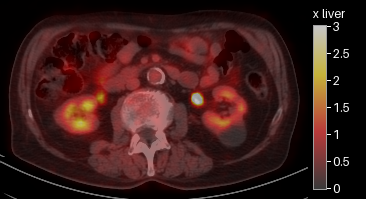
FDG PET/CT, transverse slice; PET fused with CT.
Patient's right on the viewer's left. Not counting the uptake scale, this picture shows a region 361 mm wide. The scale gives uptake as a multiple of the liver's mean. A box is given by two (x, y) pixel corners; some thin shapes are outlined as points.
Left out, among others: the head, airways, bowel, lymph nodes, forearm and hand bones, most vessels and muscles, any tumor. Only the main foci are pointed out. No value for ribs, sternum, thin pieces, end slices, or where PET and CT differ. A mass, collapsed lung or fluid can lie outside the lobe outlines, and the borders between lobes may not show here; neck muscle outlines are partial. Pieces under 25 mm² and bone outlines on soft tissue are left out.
Abdomen.
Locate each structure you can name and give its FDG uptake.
Left kidney, (202, 86)-(246, 135), mean uptake 1.1 times the liver's. The right kidney is at (54, 95)-(99, 133), mean uptake 1.4 times the liver's. Aorta (147, 68)-(164, 83): mean uptake 0.8 times the liver's. The inferior vena cava is at (127, 78)-(138, 89). Left deep back muscles, (156, 145)-(208, 176), mean uptake 0.4 times the liver's. Right deep back muscles (92, 151)-(144, 177): mean uptake 0.5 times the liver's. Left psoas, (174, 104)-(186, 134), mean uptake 0.3 times the liver's. The right psoas is at (111, 106)-(123, 141). Vertebrae (parts of two levels): (121, 92)-(169, 148) and (128, 135)-(138, 154) and outline (155, 141) (158, 141) (162, 147) (153, 153) (153, 174) (149, 175) (147, 173) (147, 158) (142, 151) (137, 151) (136, 148) (139, 143) (142, 143) (149, 149). The left rib is at (273, 108)-(281, 122).
On PET there is increased uptake at (76, 120)-(84, 126) and (84, 103)-(90, 108), in or next to the right kidney (brightest of these: peak uptake 2.4 times the liver's mean).
There is increased uptake at (191, 93)-(202, 104) (peak above 3 times the liver's mean, the top of the scale).